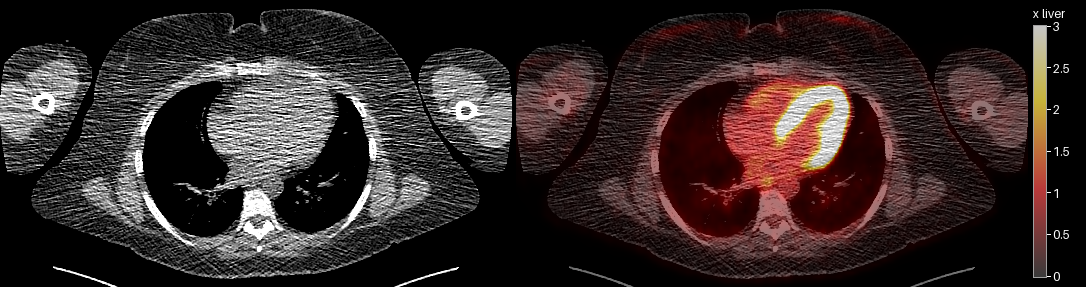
[18F]FDG PET/CT, axial view; left: CT; right: fused PET/CT.
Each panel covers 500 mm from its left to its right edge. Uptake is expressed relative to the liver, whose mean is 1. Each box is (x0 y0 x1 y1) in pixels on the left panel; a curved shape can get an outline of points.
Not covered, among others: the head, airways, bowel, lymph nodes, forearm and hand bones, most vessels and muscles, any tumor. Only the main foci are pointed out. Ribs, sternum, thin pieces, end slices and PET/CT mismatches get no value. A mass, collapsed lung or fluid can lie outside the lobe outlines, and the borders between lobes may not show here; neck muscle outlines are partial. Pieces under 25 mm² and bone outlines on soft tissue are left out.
The slice passes through the chest.
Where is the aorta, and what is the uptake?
At (263 177 283 196); mean uptake 0.9 times the liver's.
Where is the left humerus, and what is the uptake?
At (455 100 477 120); mean uptake 0.3 times the liver's.
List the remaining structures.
Sternum: (236 63 262 74)
Right deep back muscles: (221 233 256 251); mean uptake 0.3 times the liver's
Right atrium: (206 112 254 155); mean uptake 0.9 times the liver's
Left ventricle: (260 92 323 158); mean uptake 1.9 times the liver's
Left atrium: (232 143 288 178); mean uptake 1.1 times the liver's
Vertebra: (244 193 271 217) and (244 226 273 239)
Right lower lobe: (144 161 241 236); mean uptake 0.4 times the liver's
Right humerus: (32 93 55 113); mean uptake 0.4 times the liver's
Left lower lobe: (275 151 369 231); mean uptake 0.4 times the liver's
Right ventricle: (231 81 300 131); mean uptake 1.2 times the liver's
Right ribs: (141 112 153 134) and (135 152 142 175) and (144 196 193 245) and (237 214 245 228)
Right middle lobe: (143 82 221 174); mean uptake 0.3 times the liver's
Myocardium: outline 301,86 325,90 333,104 333,114 320,151 310,162 294,165 289,159 307,152 320,131 324,117 321,96 313,91 304,92 260,134 258,127 284,96; above 3 times the liver's mean, the top of the scale
Left deep back muscles: (264 233 299 251); mean uptake 0.3 times the liver's
Left ribs: (352 98 365 115) and (369 138 376 160) and (341 186 370 228) and (271 212 284 230)
Left upper lobe: (313 94 367 165); mean uptake 0.3 times the liver's